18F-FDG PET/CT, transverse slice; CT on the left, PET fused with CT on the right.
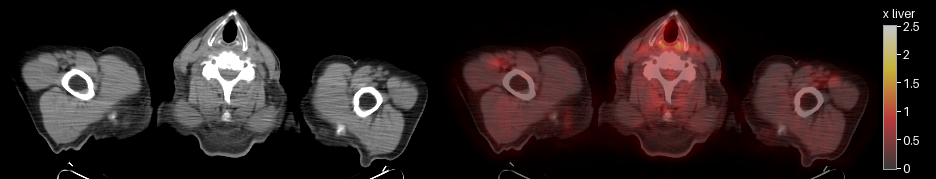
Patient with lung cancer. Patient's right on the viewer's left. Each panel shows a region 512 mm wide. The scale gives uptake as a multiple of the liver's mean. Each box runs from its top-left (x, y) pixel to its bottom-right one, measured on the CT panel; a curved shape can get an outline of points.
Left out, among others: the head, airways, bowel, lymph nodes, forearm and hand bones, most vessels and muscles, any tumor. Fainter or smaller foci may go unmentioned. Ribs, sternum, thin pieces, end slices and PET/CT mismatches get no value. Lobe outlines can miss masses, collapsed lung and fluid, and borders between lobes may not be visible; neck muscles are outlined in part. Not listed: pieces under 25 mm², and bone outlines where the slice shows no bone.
Middle of the neck.
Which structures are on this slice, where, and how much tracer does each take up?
Outlined structures:
Left deep back muscles (part): (234, 95) to (249, 114)
Right deep back muscles (part): (201, 92) to (216, 111)
Left humerus: (353, 87) to (381, 116); mean uptake 0.2 times the liver's
Right humerus: (63, 70) to (93, 99); mean uptake 0.2 times the liver's
Cervical vertebrae (parts of two levels): (202, 52) to (254, 69) and outline (208, 65) (214, 66) (219, 76) (226, 82) (235, 80) (247, 67) (252, 68) (253, 74) (249, 80) (242, 77) (231, 82) (227, 101) (221, 82) (215, 77) (207, 77) (204, 68); mean uptake 0.6 times the liver's